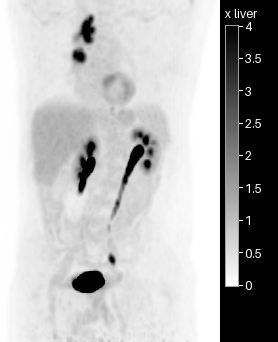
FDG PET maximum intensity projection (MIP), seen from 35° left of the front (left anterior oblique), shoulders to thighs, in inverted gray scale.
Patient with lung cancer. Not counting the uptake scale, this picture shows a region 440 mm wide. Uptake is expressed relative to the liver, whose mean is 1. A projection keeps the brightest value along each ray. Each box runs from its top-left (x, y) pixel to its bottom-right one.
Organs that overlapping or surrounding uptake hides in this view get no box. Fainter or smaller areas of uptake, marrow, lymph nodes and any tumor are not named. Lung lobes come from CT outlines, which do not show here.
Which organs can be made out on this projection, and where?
Organs that stand out:
- Heart: (68, 64) to (135, 115); peak uptake 1.9 times the liver's mean
- Liver: (29, 102) to (114, 187); projected value about 1.1 x the liver's mean
- Spleen: (126, 104) to (170, 157); projected value about 0.7 x the liver's mean
- Left kidney: (124, 121) to (164, 177); peak above 4 times the liver's mean, the top of the scale
- Right kidney: (68, 129) to (102, 187); peak above 4 times the liver's mean, the top of the scale
- Urinary bladder: (69, 269) to (107, 295); peak above 4 times the liver's mean, the top of the scale
An area of increased uptake lies in the chest, right of the midline, covering (73, 14) to (96, 45); peak above 4 times the liver's mean, the top of the scale. There is a focus of increased uptake in the chest, right of the midline (peak above 4 times the liver's mean, the top of the scale), at (70, 46) to (88, 62).
Further increased uptake at (107, 254) to (116, 265) (peak above 4 times the liver's mean, the top of the scale) lies outside the named organs, though on this projection it may overlap them. There is also increased uptake at (113, 146) to (141, 212) on this projection (peak above 4 times the liver's mean, the top of the scale).